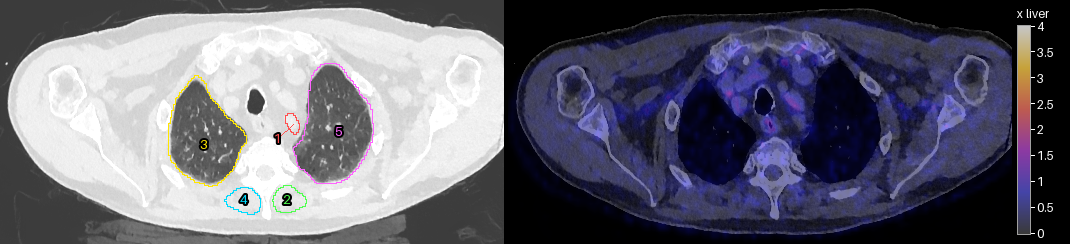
[18F]FDG PET/CT, axial slice (lung window); CT on the left, PET fused with CT on the right.
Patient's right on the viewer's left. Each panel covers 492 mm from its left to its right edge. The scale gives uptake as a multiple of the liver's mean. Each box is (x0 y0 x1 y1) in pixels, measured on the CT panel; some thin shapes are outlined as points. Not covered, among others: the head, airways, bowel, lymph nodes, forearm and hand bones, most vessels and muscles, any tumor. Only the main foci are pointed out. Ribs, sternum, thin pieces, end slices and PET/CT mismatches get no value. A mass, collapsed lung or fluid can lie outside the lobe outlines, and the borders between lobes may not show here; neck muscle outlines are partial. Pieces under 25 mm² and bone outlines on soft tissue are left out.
Thoracic level.
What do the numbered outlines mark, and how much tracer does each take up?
1: aorta
2: left deep back muscles, mean uptake 0.4 times the liver's
3: right upper lobe, mean uptake 0.2 times the liver's
4: right deep back muscles, mean uptake 0.5 times the liver's
5: left upper lobe, mean uptake 0.2 times the liver's
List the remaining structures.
Left humerus: (448 55 481 103); mean uptake 0.2 times the liver's
Right humerus: (49 66 84 117); mean uptake 0.2 times the liver's
Left scapula: outline 442,97 455,106 455,119 433,133 430,148 421,162 393,187 387,197 383,197 391,184 398,181 428,148 429,118; mean uptake 0.5 times the liver's
Right scapula: outline 88,104 100,126 104,157 141,190 146,205 142,205 139,190 102,159 98,143 73,128 73,117; mean uptake 0.6 times the liver's
Sternum: (229 25 295 54)
Vertebrae (parts of two levels): (247 138 283 157) and outline 256,158 279,161 283,174 291,178 278,184 269,196 269,218 263,217 261,196 254,187 243,183 249,175 249,162; mean uptake 0.5 times the liver's
Right ribs: (198 39 219 72) and (156 99 171 127) and (239 155 246 169) and (159 164 183 186)
Left ribs: (310 37 326 60) and (350 71 371 92) and (373 130 383 152) and (284 155 295 171) and (311 184 357 198)